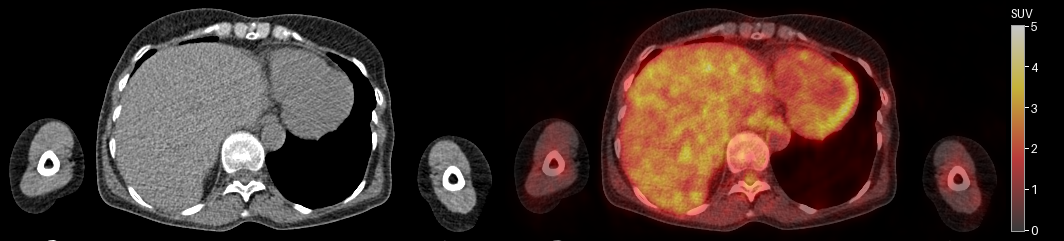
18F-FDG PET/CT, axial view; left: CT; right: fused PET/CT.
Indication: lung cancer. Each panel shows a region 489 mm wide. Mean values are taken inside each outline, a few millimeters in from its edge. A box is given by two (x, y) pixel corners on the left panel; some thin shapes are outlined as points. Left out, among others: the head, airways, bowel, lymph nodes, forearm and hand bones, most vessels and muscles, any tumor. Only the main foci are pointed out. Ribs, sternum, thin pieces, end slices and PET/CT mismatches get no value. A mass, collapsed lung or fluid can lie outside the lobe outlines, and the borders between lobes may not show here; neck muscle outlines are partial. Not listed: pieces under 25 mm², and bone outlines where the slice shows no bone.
Level of the lung bases and upper abdomen.
On this slice:
- Liver: (117, 42)-(267, 207); mean SUV 2.6
- Lower lobe of the left lung: (266, 111)-(371, 208); mean SUV 0.5, well below the liver
- Lower lobe of the right lung: (137, 51)-(151, 65)
- Middle lobe of the right lung: (205, 37)-(216, 39)
- Upper lobe of the left lung: outline (332, 54) (353, 63) (370, 83) (374, 94) (371, 111) (352, 111) (357, 96) (354, 82)
- Heart muscle: outline (331, 69) (344, 72) (353, 82) (356, 99) (351, 115) (341, 127) (321, 138) (295, 135) (283, 119) (283, 103) (309, 77); mean SUV 2.3, similar to the liver
- Left ventricle: (294, 77)-(348, 127); mean SUV 2.4, similar to the liver
- Right ventricle: (269, 51)-(331, 101); mean SUV 2.0, below the liver
- Aorta: (262, 122)-(285, 150); mean SUV 1.9, below the liver
- IVC: (235, 111)-(247, 122)
- Left paraspinal muscles: (251, 193)-(294, 219); mean SUV 1.0
- Right paraspinal muscles: (200, 196)-(241, 219); mean SUV 1.1
- Left humerus: (443, 166)-(464, 190); mean SUV 1.0
- Right humerus: (38, 150)-(59, 175); mean SUV 1.2
- Sternum: (246, 31)-(260, 39)
- Vertebra: (222, 134)-(262, 171) and (225, 182)-(263, 200); mean SUV 2.1
- Right ribs: (135, 45)-(150, 59) and (120, 74)-(128, 90) and (114, 105)-(120, 119) and (109, 139)-(114, 156) and (128, 186)-(150, 207) and (182, 205)-(201, 215)
- Left ribs: (352, 59)-(365, 75) and (374, 88)-(382, 104) and (372, 111)-(376, 122) and (372, 132)-(376, 148) and (345, 180)-(365, 201) and (295, 205)-(311, 213)